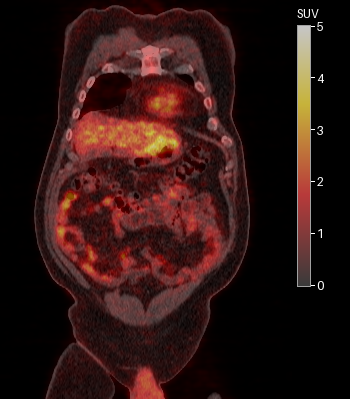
18F-FDG PET/CT, coronal view; PET fused with CT.
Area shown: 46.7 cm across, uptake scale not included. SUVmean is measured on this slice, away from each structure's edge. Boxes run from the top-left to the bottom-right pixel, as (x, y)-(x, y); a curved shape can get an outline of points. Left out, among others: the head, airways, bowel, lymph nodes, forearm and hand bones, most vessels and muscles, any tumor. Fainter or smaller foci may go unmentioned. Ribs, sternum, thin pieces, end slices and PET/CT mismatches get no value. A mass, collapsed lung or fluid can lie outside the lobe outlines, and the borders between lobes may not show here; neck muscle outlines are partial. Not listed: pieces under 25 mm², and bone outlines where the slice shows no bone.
The plane lies in the front part of the trunk.
Structures:
Gallbladder: (79, 161)-(86, 169)
Liver: (74, 112)-(180, 160); SUVmean 2.2
Right middle lobe: (80, 81)-(129, 115); SUVmean 0.4, well below the liver
Left upper lobe: (181, 77)-(191, 81)
Right upper lobe: (98, 75)-(126, 81)
Stomach: (129, 142)-(182, 168); SUVmean 1.4; within 1 cm of its outline or inside it: peak SUV 4.2 in this picture
Right ventricle: (157, 94)-(177, 106)
Sternum: (140, 45)-(161, 76)
Right ribs: (102, 64)-(111, 72) and (87, 77)-(93, 87) and (80, 92)-(85, 100) and (73, 109)-(79, 117) and (66, 129)-(71, 139)
Left ribs: (195, 82)-(203, 91) and (204, 97)-(210, 108) and (208, 118)-(215, 128)